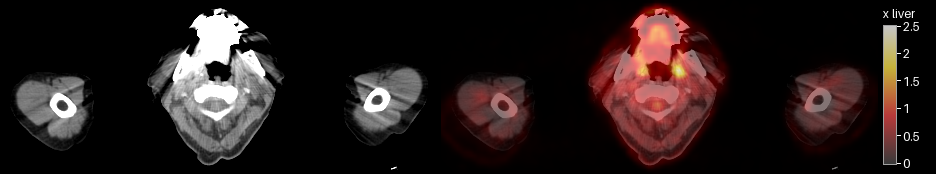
[18F]FDG PET/CT, axial view; left: CT; right: fused PET/CT.
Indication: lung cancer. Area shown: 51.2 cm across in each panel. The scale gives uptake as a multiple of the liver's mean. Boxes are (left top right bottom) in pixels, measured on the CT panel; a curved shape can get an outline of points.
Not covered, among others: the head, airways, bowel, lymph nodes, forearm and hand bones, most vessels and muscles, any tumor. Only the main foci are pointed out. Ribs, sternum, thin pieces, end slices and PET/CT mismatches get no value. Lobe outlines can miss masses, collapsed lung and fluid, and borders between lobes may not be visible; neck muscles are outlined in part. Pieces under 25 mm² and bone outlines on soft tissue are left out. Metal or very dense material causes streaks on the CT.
Level of the upper cervical spine.
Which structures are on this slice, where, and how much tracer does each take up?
Structures:
Left humerus: (364 88 389 112); mean uptake 0.2 times the liver's
Right humerus: (50 93 75 117); mean uptake 0.4 times the liver's
Cervical vertebrae (parts of two levels): (204 85 230 102) and (194 86 204 102) and (228 86 236 99) and (205 110 228 119)
A focus of increased uptake lies at the level of the upper neck, left of the midline, in front of the spine, at (231 64 243 76); peak uptake 2.3 times the liver's mean. A focus of increased uptake lies at the level of the upper neck, right of the midline, in front of the spine, at (198 66 205 74); peak uptake 1.6 times the liver's mean.